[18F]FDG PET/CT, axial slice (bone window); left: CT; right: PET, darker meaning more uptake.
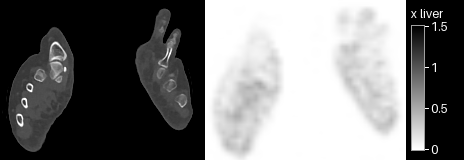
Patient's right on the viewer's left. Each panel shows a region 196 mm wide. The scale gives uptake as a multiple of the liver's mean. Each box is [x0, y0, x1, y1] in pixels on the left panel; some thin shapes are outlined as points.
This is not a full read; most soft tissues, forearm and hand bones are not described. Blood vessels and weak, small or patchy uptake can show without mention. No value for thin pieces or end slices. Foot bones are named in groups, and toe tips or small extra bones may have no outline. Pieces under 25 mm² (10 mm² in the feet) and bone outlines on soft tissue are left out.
The slice passes through the ankles or feet.
| Structure | Location | Uptake |
|---|---|---|
| left metatarsal bones | [157, 68, 176, 91] and [178, 94, 187, 107] | - |
| right metatarsal bones | [26, 60, 65, 93] and [16, 111, 24, 127] and [22, 95, 27, 108] | mean uptake 0.2 times the liver's |
| left toe bones | [158, 34, 176, 68] | - |
| right toe bones | [49, 39, 65, 59] | - |